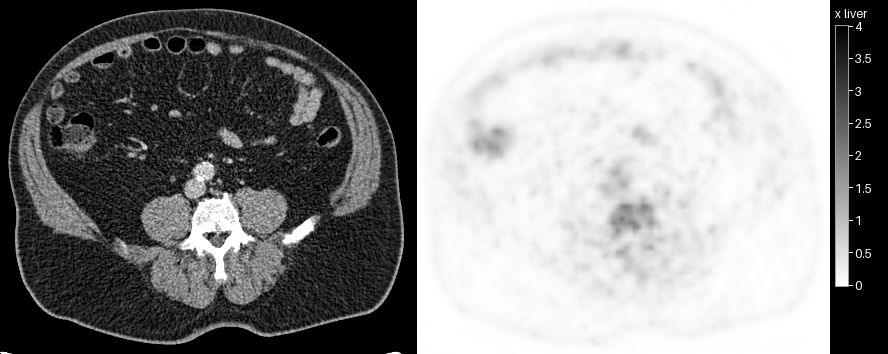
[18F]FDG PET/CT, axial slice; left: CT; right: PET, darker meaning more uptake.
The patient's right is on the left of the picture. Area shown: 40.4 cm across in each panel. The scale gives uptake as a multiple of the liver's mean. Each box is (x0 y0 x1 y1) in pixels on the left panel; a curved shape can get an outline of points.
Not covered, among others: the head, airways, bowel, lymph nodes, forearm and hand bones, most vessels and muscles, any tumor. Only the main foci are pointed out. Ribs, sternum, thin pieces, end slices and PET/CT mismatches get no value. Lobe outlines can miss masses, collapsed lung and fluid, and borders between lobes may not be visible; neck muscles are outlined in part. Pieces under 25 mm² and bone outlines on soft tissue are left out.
Lower abdomen, at the iliac crests.
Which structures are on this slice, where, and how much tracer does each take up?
Anatomy and uptake:
Right common iliac artery: (194 167 202 176)
Inferior vena cava: (185 180 204 198); mean uptake 0.8 times the liver's
Left deep back muscles: (226 247 282 301); mean uptake 0.4 times the liver's
Right deep back muscles: (153 254 213 304); mean uptake 0.3 times the liver's
Left psoas: (237 190 284 232); mean uptake 0.4 times the liver's
Right psoas: (143 196 190 239); mean uptake 0.3 times the liver's
Left ilium: (283 216 318 244)
Right ilium: (120 242 127 253)
Vertebra: outline 225,196 235,210 242,232 252,239 240,241 236,250 233,244 227,248 222,254 225,278 217,278 213,253 205,249 199,252 196,246 182,249 182,243 191,235 194,213 200,203 222,200; mean uptake 1.4 times the liver's